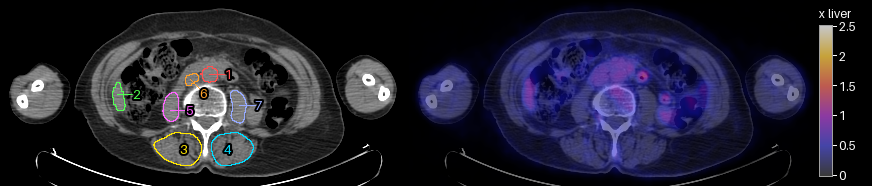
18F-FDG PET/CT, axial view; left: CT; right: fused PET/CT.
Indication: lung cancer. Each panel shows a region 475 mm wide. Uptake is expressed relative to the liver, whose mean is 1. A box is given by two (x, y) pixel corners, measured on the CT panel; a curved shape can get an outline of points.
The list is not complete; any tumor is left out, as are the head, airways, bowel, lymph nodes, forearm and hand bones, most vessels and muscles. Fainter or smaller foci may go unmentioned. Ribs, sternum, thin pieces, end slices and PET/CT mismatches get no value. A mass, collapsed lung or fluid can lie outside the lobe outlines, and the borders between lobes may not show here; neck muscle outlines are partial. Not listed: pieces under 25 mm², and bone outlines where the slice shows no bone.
Abdominal level.
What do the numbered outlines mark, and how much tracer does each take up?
1: aorta, mean uptake 0.8 times the liver's
2: liver
3: right deep back muscles, mean uptake 0.3 times the liver's
4: left deep back muscles, mean uptake 0.3 times the liver's
5: right psoas, mean uptake 0.3 times the liver's
6: inferior vena cava
7: left psoas, mean uptake 0.2 times the liver's
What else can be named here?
Vertebra: (184, 86)-(225, 116) and outline (192, 121) (204, 130) (208, 130) (220, 121) (225, 123) (221, 124) (208, 135) (205, 154) (203, 154) (205, 147) (204, 137) (199, 130) (193, 127); mean uptake 0.5 times the liver's